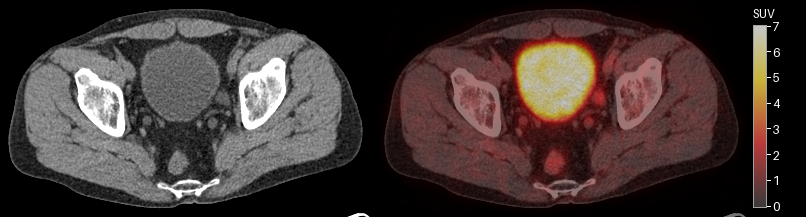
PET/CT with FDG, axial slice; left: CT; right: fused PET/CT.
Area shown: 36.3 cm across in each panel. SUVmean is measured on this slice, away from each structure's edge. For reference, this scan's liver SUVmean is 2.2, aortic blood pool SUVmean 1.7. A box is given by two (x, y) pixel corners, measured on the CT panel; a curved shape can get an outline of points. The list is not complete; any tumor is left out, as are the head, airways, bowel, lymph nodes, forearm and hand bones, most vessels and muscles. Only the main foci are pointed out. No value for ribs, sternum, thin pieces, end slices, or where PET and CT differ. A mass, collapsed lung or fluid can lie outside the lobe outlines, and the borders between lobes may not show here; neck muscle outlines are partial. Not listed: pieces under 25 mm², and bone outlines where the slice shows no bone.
The slice passes through the pelvis.
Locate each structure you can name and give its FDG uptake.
| Structure | Location | Uptake |
|---|---|---|
| urinary bladder | (141, 43)-(218, 119) | peak above SUV 7, the top of the scale |
| left external iliac or femoral artery | (234, 48)-(244, 58) | - |
| right external iliac or femoral artery | (115, 54)-(124, 62) | - |
| left external iliac vein | (226, 56)-(236, 73) | - |
| right external iliac vein | (123, 60)-(134, 79) | - |
| left gluteus maximus | outline (329, 125) (333, 130) (333, 144) (327, 152) (274, 167) (239, 189) (223, 186) (229, 174) (260, 148) (269, 143) (296, 139) | SUVmean 0.6 |
| right gluteus maximus | outline (32, 134) (127, 160) (161, 191) (161, 195) (145, 198) (121, 187) (55, 169) (38, 156) | SUVmean 0.6 |
| left gluteus medius | (269, 57)-(336, 139) | SUVmean 0.7 |
| right gluteus medius | (26, 77)-(76, 142) | SUVmean 0.8 |
| left gluteus minimus | outline (297, 57) (305, 57) (307, 86) (295, 106) (281, 119) (271, 122) (288, 95) (292, 63) | SUVmean 0.7 |
| right gluteus minimus | outline (52, 73) (64, 76) (74, 106) (96, 130) (78, 126) (58, 107) (52, 96) | SUVmean 0.8 |
| left iliopsoas | (239, 36)-(295, 70) | SUVmean 0.8 |
| right iliopsoas | (63, 50)-(122, 82) | SUVmean 0.8 |
| left ilium and acetabulum | (239, 57)-(285, 129) | SUVmean 1.1 |
| right ilium and acetabulum | (75, 68)-(124, 136) | SUVmean 1.0 |
| sacrum | (159, 179)-(218, 196) | SUVmean 0.5 |